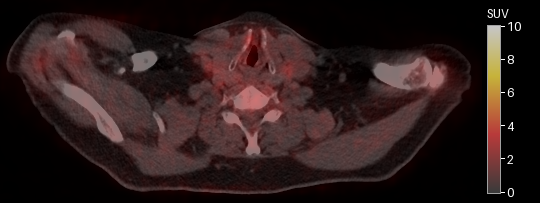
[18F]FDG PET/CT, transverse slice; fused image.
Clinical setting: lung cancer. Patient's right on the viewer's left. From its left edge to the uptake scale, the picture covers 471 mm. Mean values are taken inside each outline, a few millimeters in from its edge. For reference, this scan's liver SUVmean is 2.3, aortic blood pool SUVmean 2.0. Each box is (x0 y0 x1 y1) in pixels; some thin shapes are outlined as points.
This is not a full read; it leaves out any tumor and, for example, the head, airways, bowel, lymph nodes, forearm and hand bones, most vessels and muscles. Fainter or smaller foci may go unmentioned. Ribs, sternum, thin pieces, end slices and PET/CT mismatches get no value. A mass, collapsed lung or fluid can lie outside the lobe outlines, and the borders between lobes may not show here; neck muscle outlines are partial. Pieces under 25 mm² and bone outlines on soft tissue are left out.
The slice passes through the lower neck.
| Structure | Location | Uptake |
|---|---|---|
| left lobe of the thyroid | (277 74 282 82) | - |
| left paraspinal muscles (part) | (261 124 296 152) | mean SUV 0.6 |
| right paraspinal muscles (part) | (204 124 240 152) | mean SUV 0.8 |
| left clavicle | (373 59 431 88) | mean SUV 1.0 |
| right clavicle | (131 52 156 71) | mean SUV 0.3 |
| right humerus | (52 44 67 59) | - |
| left scapula | (429 66 444 89) | - |
| right scapula | outline 66,31 73,34 77,51 66,63 56,64 59,74 91,95 116,125 121,141 114,141 103,133 95,117 56,85 50,54 56,38 | mean SUV 0.9 |
| cervical vertebrae (parts of two levels) | (221 87 279 109) and (264 110 280 120) and (223 111 237 121) and (228 121 259 153) | mean SUV 2.0 |